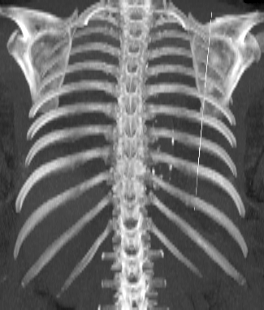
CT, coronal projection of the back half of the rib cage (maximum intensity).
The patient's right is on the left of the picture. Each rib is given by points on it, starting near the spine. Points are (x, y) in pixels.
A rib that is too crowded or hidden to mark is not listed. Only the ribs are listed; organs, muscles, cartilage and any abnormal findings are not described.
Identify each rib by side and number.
Right 1st rib: (107, 7) (87, 11)
Right 2nd rib: (107, 16)
Right 3rd rib: (106, 30) (86, 30)
Right 4th rib: (105, 46) (85, 47)
Right 5th rib: (103, 66) (82, 66)
Right 6th rib: (102, 85) (81, 86) (61, 92)
Right 7th rib: (101, 106) (80, 108) (59, 113)
Right 8th rib: (101, 129) (80, 132) (59, 136)
Right 9th rib: (101, 153) (80, 158) (59, 165)
Right 10th rib: (100, 177) (79, 189) (59, 200)
Right 11th rib: (100, 204) (80, 223) (60, 241)
Right 12th rib: (102, 236) (83, 262) (64, 286)
Left 1st rib: (166, 9) (186, 19)
Left 2nd rib: (165, 19)
Left 3rd rib: (165, 33) (185, 36)
Left 4th rib: (163, 49) (184, 52)
Left 5th rib: (162, 67) (182, 70)
Left 6th rib: (160, 87) (181, 89)
Left 7th rib: (159, 109) (180, 112) (200, 120)
Left 8th rib: (159, 132) (180, 136) (201, 143)
Left 9th rib: (159, 156) (180, 164) (200, 172)
Left 10th rib: (158, 180) (179, 194) (200, 204)
Left 11th rib: (159, 204) (180, 223) (202, 242)
Left 12th rib: (160, 235) (182, 257)